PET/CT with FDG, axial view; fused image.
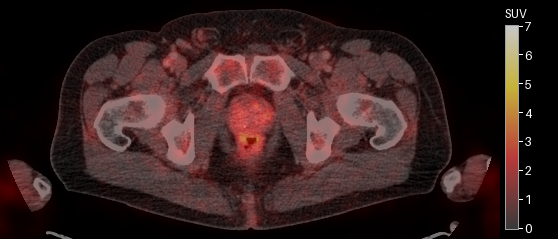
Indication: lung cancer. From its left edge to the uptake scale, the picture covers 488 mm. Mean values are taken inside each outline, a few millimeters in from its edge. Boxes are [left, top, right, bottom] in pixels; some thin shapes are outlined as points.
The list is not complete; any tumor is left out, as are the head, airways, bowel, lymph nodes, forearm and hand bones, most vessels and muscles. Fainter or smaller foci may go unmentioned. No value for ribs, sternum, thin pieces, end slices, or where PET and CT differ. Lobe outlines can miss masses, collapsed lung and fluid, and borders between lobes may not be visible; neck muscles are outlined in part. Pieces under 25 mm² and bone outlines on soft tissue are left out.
Pelvic level.
The left femoral vein is at [310, 56, 320, 67]. The right femoral vein is at [173, 57, 186, 70]. Left gluteus maximus [268, 148, 409, 209]: SUVmean 0.5. Right gluteus maximus [88, 148, 229, 213]: SUVmean 0.5. The left iliopsoas is at [333, 59, 367, 89], SUVmean 0.8. The right iliopsoas is at [136, 60, 166, 87], SUVmean 0.8. Left ischium, [307, 111, 338, 162], SUVmean 1.0. Left pubic bone, [250, 56, 293, 90], SUVmean 1.3. Right pubic bone, [205, 54, 246, 92], SUVmean 1.5. Right ischium [164, 113, 193, 164]: SUVmean 1.1. The left femur is at [337, 92, 406, 149], SUVmean 0.5. Right femur [94, 93, 165, 150]: SUVmean 0.6.